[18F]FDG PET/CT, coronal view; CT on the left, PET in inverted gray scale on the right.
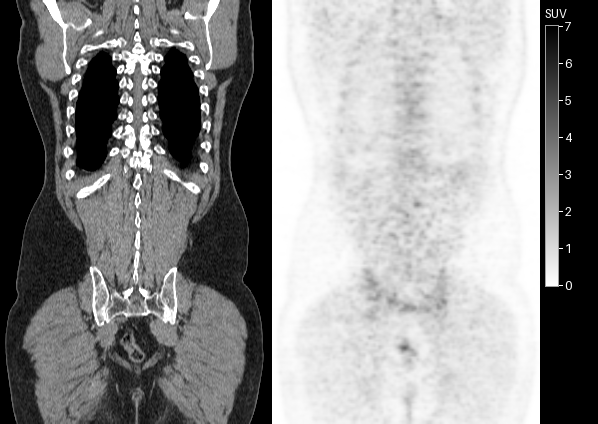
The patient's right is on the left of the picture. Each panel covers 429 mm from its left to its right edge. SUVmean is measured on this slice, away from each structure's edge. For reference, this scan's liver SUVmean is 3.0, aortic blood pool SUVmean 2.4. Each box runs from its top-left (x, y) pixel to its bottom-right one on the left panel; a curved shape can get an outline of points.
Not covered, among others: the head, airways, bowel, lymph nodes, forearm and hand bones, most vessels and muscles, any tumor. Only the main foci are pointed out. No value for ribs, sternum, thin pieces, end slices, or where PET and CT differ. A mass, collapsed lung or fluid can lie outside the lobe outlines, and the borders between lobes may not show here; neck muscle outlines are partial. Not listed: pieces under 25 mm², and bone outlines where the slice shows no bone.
The plane lies in the back part of the trunk.
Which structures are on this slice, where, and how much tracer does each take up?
On this slice:
Left lower lobe: (159, 51) to (199, 158); SUVmean about 0.6, well below the liver
Right lower lobe: (76, 58) to (117, 168); SUVmean about 0.8, well below the liver
Right upper lobe: (92, 53) to (107, 61)
Left deep back muscles: (140, 159) to (193, 290) and (139, 0) to (157, 48); SUVmean about 1.1
Right deep back muscles: (79, 159) to (135, 288) and (115, 2) to (133, 48); SUVmean about 1.1
Left gluteus maximus: (164, 285) to (241, 423); SUVmean about 0.7
Right gluteus maximus: (31, 285) to (104, 423); SUVmean about 0.7
Left gluteus medius: (176, 274) to (189, 305); SUVmean about 1.0
Right gluteus medius: (79, 274) to (92, 301); SUVmean about 1.0
Left ilium: (160, 266) to (175, 324); SUVmean about 2.0
Right ilium: (90, 266) to (108, 325); SUVmean about 1.9
Sacrum: (106, 287) to (165, 322); SUVmean about 2.0
Left scapula: outline (209, 0) (218, 0) (218, 3) (207, 24) (211, 57) (210, 65) (206, 68) (210, 53) (204, 19) (198, 16) (192, 20) (191, 18) (184, 18) (184, 15) (188, 11) (193, 17) (196, 15) (204, 17); SUVmean about 0.8
Right scapula: outline (42, 0) (55, 0) (56, 7) (59, 11) (59, 16) (62, 22) (65, 24) (67, 24) (68, 23) (71, 23) (73, 24) (74, 26) (76, 26) (77, 28) (78, 26) (83, 26) (84, 24) (87, 22) (87, 21) (89, 21) (89, 23) (88, 23) (87, 25) (86, 25) (85, 27) (83, 28) (83, 29) (80, 29) (79, 31) (78, 31) (78, 30) (76, 29) (75, 27) (73, 27) (73, 26) (71, 25) (70, 23) (69, 25) (67, 25) (66, 26) (66, 29) (64, 32) (64, 40) (65, 41) (65, 52) (64, 53) (64, 59) (66, 62) (66, 65) (68, 66) (69, 68) (69, 72) (68, 74) (68, 73) (66, 72) (65, 70) (65, 66) (63, 63) (63, 32) (62, 31) (62, 28) (60, 27) (59, 24) (55, 22) (54, 19) (52, 18) (48, 9) (46, 7) (46, 4) (45, 3) (43, 3); SUVmean about 1.1
Vertebrae (parts of 17 levels): (134, 6) to (138, 14) and (134, 19) to (137, 27) and (134, 32) to (139, 42) and (117, 38) to (124, 46) and (150, 38) to (157, 48) and (132, 43) to (142, 53) and (121, 51) to (154, 67) and (124, 64) to (135, 74) and (141, 66) to (150, 78) and (127, 79) to (131, 89) and (142, 79) to (147, 89) and (142, 96) to (147, 104) and (128, 98) to (131, 104) and (126, 113) to (131, 123) and (143, 113) to (147, 121) and (118, 126) to (135, 147) and (138, 126) to (151, 149) and (120, 148) to (128, 157) and (129, 150) to (151, 168) and (148, 165) to (150, 170) and (124, 167) to (126, 172) and (133, 174) to (140, 188) and (134, 193) to (139, 207) and (136, 212) to (139, 226) and (134, 231) to (139, 249) and (133, 251) to (138, 267) and (133, 270) to (136, 282); SUVmean about 1.5
Right ribs: outline (112, 39) (117, 43) (115, 46) (110, 46) (109, 48) (103, 48) (101, 46) (100, 48) (93, 48) (92, 50) (87, 50) (82, 53) (82, 49) (85, 45) (102, 45) (105, 41) (111, 41) and (112, 53) to (120, 59) and (77, 58) to (86, 68) and (117, 66) to (123, 72) and (72, 75) to (80, 83) and (120, 77) to (125, 87) and (70, 90) to (77, 100) and (120, 92) to (127, 102) and (67, 107) to (73, 117) and (119, 111) to (125, 117) and (67, 126) to (73, 136) and (114, 126) to (121, 138) and (65, 146) to (71, 157) and (109, 148) to (117, 155) and (67, 169) to (73, 179) and outline (107, 174) (108, 175) (102, 185) (94, 188) (91, 192) (84, 194) (83, 196) (79, 194) (80, 189) (89, 184) (93, 184) (96, 180) (99, 180)
Left ribs: (158, 39) to (191, 50) and (154, 54) to (163, 61) and (189, 56) to (197, 63) and (151, 66) to (158, 72) and (194, 71) to (202, 78) and (148, 79) to (155, 87) and (199, 86) to (206, 95) and (148, 94) to (154, 102) and (200, 103) to (208, 113) and (148, 109) to (155, 117) and (202, 122) to (208, 132) and (151, 126) to (157, 134) and (200, 141) to (208, 151) and (155, 146) to (164, 153) and (199, 163) to (206, 172) and outline (166, 169) (167, 171) (175, 174) (183, 182) (191, 182) (194, 184) (196, 186) (196, 190) (190, 190) (175, 179) (172, 179) (164, 172)